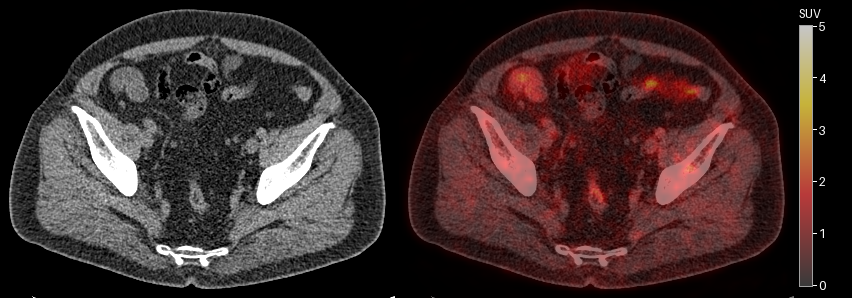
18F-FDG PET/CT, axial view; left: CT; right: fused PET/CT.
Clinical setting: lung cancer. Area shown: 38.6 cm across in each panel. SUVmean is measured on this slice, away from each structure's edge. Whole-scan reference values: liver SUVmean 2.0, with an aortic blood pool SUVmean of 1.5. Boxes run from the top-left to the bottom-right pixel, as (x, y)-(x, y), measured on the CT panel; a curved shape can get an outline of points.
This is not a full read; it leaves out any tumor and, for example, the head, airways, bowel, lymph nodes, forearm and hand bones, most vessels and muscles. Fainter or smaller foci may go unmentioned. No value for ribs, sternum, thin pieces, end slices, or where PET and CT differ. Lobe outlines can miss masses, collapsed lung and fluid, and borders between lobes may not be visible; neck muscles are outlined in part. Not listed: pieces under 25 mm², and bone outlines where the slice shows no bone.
Pelvis.
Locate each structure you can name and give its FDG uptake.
Structures:
- Left external iliac artery: (256, 128)-(266, 136)
- Right external iliac artery: (143, 119)-(156, 132)
- Left external iliac vein: (245, 137)-(258, 152)
- Right external iliac vein: (142, 131)-(153, 147)
- Left gluteus maximus: (220, 214)-(349, 270); SUVmean about 0.7
- Right gluteus maximus: (40, 186)-(156, 266); SUVmean about 0.6
- Left gluteus medius: (280, 140)-(358, 218); SUVmean about 0.8
- Right gluteus medius: (42, 125)-(112, 202); SUVmean about 0.7
- Left gluteus minimus: outline (330, 133) (341, 134) (346, 139) (333, 154) (326, 172) (303, 189) (293, 192) (294, 183) (313, 167) (320, 145); SUVmean about 0.8
- Right gluteus minimus: outline (65, 117) (75, 120) (85, 149) (105, 181) (86, 172) (71, 152) (63, 133) (62, 120); SUVmean about 0.7
- Left iliopsoas: (259, 114)-(323, 164); SUVmean about 0.9
- Right iliopsoas: (82, 102)-(141, 156); SUVmean about 0.7
- Left ilium: outline (325, 123) (332, 123) (333, 127) (316, 146) (304, 175) (272, 201) (262, 204) (257, 199) (257, 190) (263, 171) (286, 159); SUVmean about 1.2
- Right ilium: outline (73, 106) (93, 117) (116, 149) (132, 160) (136, 171) (136, 189) (132, 195) (120, 192) (94, 161) (90, 143); SUVmean about 1.2
- Sacrum: (157, 245)-(227, 266)